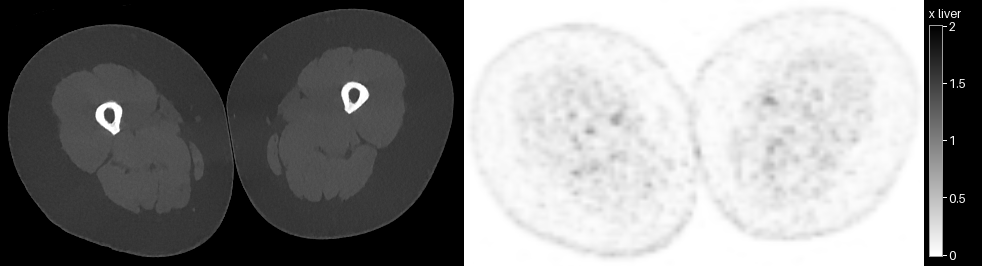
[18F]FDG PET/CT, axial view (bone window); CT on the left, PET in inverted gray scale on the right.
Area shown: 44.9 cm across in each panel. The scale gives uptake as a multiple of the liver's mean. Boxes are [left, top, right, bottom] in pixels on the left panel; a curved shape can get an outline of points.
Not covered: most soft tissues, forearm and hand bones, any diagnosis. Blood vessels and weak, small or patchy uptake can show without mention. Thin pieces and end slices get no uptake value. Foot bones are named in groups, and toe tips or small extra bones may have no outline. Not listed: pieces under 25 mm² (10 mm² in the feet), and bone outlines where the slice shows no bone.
Thighs.
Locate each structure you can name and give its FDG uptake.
Left femur, [341, 79, 369, 112], mean uptake 0.2 times the liver's. The right femur is at [95, 99, 122, 134], mean uptake 0.2 times the liver's.